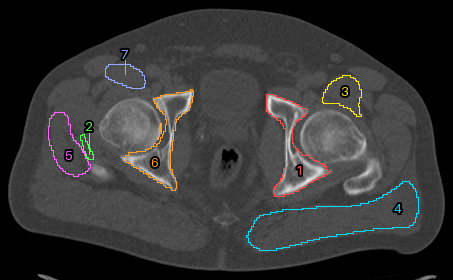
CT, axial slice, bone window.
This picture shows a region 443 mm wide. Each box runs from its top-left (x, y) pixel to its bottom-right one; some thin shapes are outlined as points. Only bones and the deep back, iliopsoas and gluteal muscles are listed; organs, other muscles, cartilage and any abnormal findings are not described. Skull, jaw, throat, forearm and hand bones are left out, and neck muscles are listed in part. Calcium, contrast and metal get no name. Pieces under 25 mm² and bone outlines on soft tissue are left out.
Pelvis.
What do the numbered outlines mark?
1: left hip bone around the acetabulum
2: right gluteus minimus
3: left iliopsoas
4: left gluteus maximus
5: right gluteus medius
6: right hip bone around the acetabulum
7: right iliopsoas
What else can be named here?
Coccyx or lowest sacrum: (219, 212) to (233, 224)
Left femur: (299, 109) to (381, 194)
Right femur: (98, 97) to (160, 154) and (89, 163) to (109, 179)
Right gluteus maximus: (36, 169) to (202, 248)